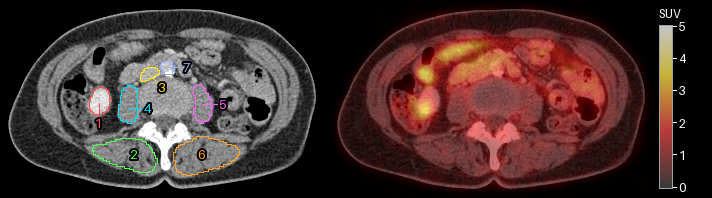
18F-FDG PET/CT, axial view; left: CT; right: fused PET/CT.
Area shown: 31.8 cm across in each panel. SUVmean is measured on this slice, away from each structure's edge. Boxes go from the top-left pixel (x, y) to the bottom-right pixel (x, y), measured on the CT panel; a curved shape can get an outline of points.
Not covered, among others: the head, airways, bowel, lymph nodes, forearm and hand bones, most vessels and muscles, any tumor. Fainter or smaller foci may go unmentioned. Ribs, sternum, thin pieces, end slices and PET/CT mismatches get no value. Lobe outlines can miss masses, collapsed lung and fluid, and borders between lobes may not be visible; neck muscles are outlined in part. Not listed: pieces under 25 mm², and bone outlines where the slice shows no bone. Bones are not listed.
The slice passes through the abdomen.
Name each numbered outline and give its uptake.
1: right kidney
2: right deep back muscles, SUVmean about 0.8
3: inferior vena cava
4: right psoas, SUVmean about 1.0
5: left psoas, SUVmean about 1.1
6: left deep back muscles, SUVmean about 0.9
7: aorta